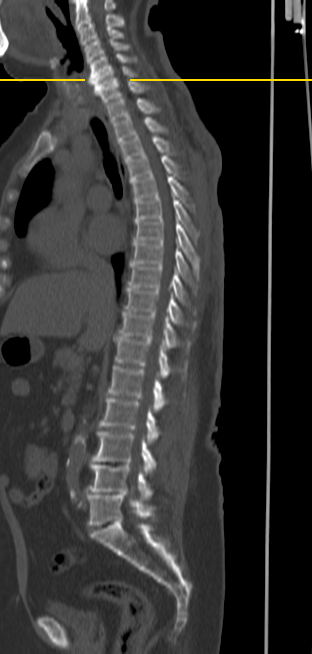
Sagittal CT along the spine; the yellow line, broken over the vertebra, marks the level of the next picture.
The line runs through the body of C6.
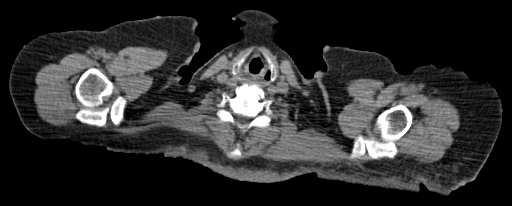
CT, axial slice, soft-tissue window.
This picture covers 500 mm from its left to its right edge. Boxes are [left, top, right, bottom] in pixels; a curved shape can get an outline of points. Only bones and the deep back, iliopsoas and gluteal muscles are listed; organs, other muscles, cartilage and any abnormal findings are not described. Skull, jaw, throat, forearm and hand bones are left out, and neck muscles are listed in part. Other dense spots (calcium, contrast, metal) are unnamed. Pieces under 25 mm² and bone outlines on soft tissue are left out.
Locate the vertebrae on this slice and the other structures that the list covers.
Structures:
- C6 vertebra: [218, 87, 271, 114]
- Part of C7: [252, 116, 270, 124] and [217, 110, 231, 120]
- Left clavicle: [351, 137, 365, 157]
- Right clavicle: [110, 98, 126, 123]
- Left humerus: [373, 105, 411, 143]
- Right humerus: [75, 68, 114, 109]
- Left scapula: [365, 133, 396, 158]
- Right scapula: [77, 105, 109, 126]
- Left deep back muscles (part): [246, 127, 273, 152]
- Right deep back muscles (part): [206, 119, 233, 146]